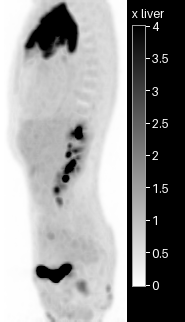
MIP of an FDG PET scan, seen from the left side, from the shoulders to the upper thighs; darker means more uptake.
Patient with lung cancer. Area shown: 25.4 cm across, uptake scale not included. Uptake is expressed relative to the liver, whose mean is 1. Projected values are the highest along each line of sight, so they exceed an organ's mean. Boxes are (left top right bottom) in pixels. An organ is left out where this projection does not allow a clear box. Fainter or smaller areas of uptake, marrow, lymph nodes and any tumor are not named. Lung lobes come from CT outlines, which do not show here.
Bladder (35 261 73 285): peak above the display maximum of 4 x liver. Kidney region (49 119 88 200): peak above the display maximum of 4 x liver.
Increased uptake at the level of the chest covers (23 1 79 60) (peak above the display maximum of 4 x liver).
Further increased uptake at (77 281 84 292) (up to 2.3 x liver) lies outside the named organs, though on this projection it may overlap them. There is also increased uptake at (56 196 63 205) on this projection (up to 2.8 x liver).